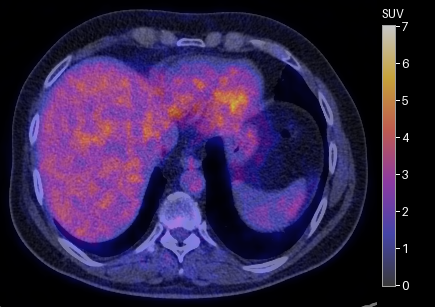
[18F]FDG PET/CT, transverse slice; fused image.
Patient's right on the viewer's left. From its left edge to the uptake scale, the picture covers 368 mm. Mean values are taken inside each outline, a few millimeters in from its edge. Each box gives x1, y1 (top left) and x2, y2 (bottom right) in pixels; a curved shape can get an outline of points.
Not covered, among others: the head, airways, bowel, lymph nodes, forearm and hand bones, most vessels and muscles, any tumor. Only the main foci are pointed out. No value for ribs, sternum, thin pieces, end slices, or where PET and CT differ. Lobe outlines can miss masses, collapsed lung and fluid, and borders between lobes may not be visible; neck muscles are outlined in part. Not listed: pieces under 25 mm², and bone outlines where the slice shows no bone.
Level of the lung bases and upper abdomen.
| Structure | Location | Uptake |
|---|---|---|
| liver | x1=38 y1=56 x2=166 y2=241 | SUVmean 3.0 |
| left lower lobe | outline 310,112 321,113 324,119 327,171 320,200 300,237 289,248 269,257 244,257 227,246 208,220 207,178 202,163 207,158 207,144 215,138 223,142 230,195 240,220 255,232 281,232 294,224 312,204 324,171 324,138 318,121 | SUVmean 0.3, well below the liver |
| right lower lobe | outline 155,169 160,170 164,179 157,208 143,234 123,251 112,255 94,254 74,243 59,229 58,224 68,235 88,244 117,238 130,228 141,212 | SUVmean 0.5, well below the liver |
| left upper lobe | x1=276 y1=65 x2=321 y2=112 | SUVmean 0.3, well below the liver |
| spleen | x1=233 y1=178 x2=304 y2=229 | SUVmean 1.8, below the liver |
| stomach | x1=227 y1=125 x2=257 y2=163 | SUVmean 2.4, below the liver |
| myocardium | x1=205 y1=62 x2=263 y2=131 | SUVmean 3.8, above the liver |
| left ventricle | x1=231 y1=68 x2=255 y2=97 | SUVmean 2.6, similar to the liver |
| right ventricle | x1=162 y1=56 x2=238 y2=112 | SUVmean 2.6, similar to the liver |
| aorta | x1=179 y1=169 x2=206 y2=194 | SUVmean 2.2, below the liver |
| inferior vena cava | x1=156 y1=124 x2=178 y2=149 | SUVmean 2.0, below the liver |
| left deep back muscles | x1=185 y1=250 x2=237 y2=280 | SUVmean 1.0 |
| right deep back muscles | x1=116 y1=250 x2=175 y2=278 | SUVmean 1.2 |
| sternum | x1=177 y1=39 x2=204 y2=46 | - |
| vertebrae (parts of two levels) | x1=168 y1=193 x2=183 y2=198 and x1=161 y1=207 x2=200 y2=229 and x1=161 y1=233 x2=175 y2=241 and x1=184 y1=235 x2=198 y2=241 and x1=161 y1=241 x2=198 y2=260 | - |
| right ribs | x1=44 y1=56 x2=70 y2=88 and x1=30 y1=115 x2=38 y2=144 and x1=34 y1=170 x2=43 y2=204 and x1=136 y1=224 x2=161 y2=252 and outline 59,239 69,242 88,258 103,265 88,265 79,260 64,248 | - |
| left ribs | x1=282 y1=52 x2=300 y2=69 and x1=319 y1=93 x2=332 y2=124 and x1=328 y1=144 x2=335 y2=174 and x1=308 y1=199 x2=326 y2=237 and x1=199 y1=223 x2=214 y2=246 and x1=242 y1=258 x2=286 y2=272 | - |